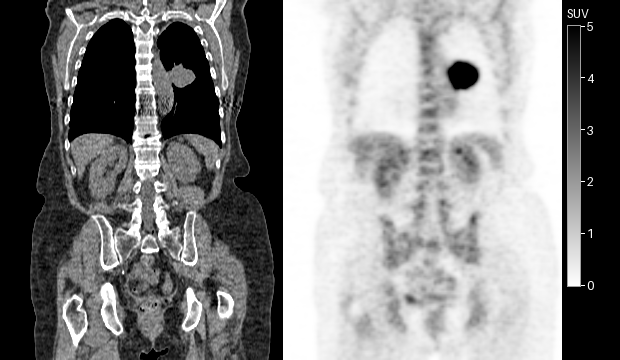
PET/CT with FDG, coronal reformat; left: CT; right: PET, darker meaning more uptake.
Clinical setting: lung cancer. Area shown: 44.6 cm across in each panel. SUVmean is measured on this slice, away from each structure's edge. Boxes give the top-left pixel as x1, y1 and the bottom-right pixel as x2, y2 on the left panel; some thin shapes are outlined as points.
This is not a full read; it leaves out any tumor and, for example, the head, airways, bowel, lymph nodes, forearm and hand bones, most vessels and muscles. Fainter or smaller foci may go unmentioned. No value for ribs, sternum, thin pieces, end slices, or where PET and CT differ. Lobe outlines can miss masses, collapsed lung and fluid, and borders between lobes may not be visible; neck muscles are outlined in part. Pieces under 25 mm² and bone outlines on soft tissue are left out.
The plane lies in the back part of the trunk.
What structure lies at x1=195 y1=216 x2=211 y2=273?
Left gluteus medius, SUVmean 0.6.
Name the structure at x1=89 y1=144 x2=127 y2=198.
Right kidney, SUVmean 2.5.
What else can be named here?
Right gluteus medius: x1=62 y1=219 x2=98 y2=297; SUVmean 0.7
Right ilium: x1=90 y1=214 x2=117 y2=269; SUVmean 2.2
Left upper lobe: x1=157 y1=22 x2=199 y2=48; SUVmean 0.4
Left kidney: x1=167 y1=142 x2=200 y2=181; SUVmean 2.4
Right upper lobe: outline 113,19 119,19 128,27 108,40 93,44 85,53 87,45 94,34 101,26; SUVmean 0.4
Right gluteus maximus: x1=62 y1=266 x2=67 y2=276
Left psoas: x1=162 y1=157 x2=173 y2=181
Right psoas: x1=121 y1=157 x2=131 y2=194; SUVmean 0.8
Left gluteus maximus: x1=214 y1=242 x2=244 y2=295 and x1=212 y1=334 x2=225 y2=357; SUVmean 0.6
Left hip bone: x1=181 y1=287 x2=200 y2=331; SUVmean 1.9
Left ribs: x1=164 y1=11 x2=191 y2=20 and x1=195 y1=26 x2=201 y2=35 and x1=153 y1=28 x2=157 y2=35 and x1=200 y1=39 x2=207 y2=46 and x1=206 y1=52 x2=211 y2=61 and x1=210 y1=67 x2=215 y2=78 and x1=216 y1=86 x2=219 y2=96 and x1=218 y1=109 x2=222 y2=117 and x1=221 y1=131 x2=224 y2=141 and x1=216 y1=159 x2=219 y2=168
Right hip bone: x1=99 y1=281 x2=121 y2=335; SUVmean 1.8
Right ribs: x1=100 y1=11 x2=127 y2=21 and x1=132 y1=26 x2=135 y2=33 and x1=85 y1=32 x2=91 y2=40 and x1=79 y1=47 x2=84 y2=55 and x1=74 y1=60 x2=80 y2=68 and x1=71 y1=77 x2=75 y2=87 and x1=68 y1=96 x2=72 y2=106 and x1=64 y1=114 x2=69 y2=123 and x1=65 y1=139 x2=68 y2=149 and x1=71 y1=165 x2=74 y2=173
Right femur: x1=62 y1=294 x2=86 y2=346; SUVmean 1.1
Right scapula: outline 66,9 70,9 74,20 78,24 88,24 95,18 95,15 97,15 95,20 90,25 84,25 83,27 82,25 78,30 77,35 73,39 72,46 69,52 69,57 67,60 68,85 66,89 65,75 67,56 71,41 76,35 76,24 68,18
Left scapula: outline 216,0 225,0 224,2 224,5 222,6 222,8 221,10 219,11 215,20 213,22 213,25 216,30 216,33 218,36 218,38 219,39 219,42 221,45 221,53 222,54 222,68 224,71 225,78 227,81 227,85 225,86 224,89 223,89 222,87 222,58 221,57 221,52 220,51 220,45 219,44 219,41 216,36 216,34 215,32 213,31 210,24 208,23 207,21 205,20 197,20 197,19 195,18 195,13 196,13 197,16 199,17 200,19 209,19 211,16 211,13 214,7 216,5; SUVmean 1.7
Vertebrae (parts of 17 levels): x1=143 y1=0 x2=146 y2=5 and x1=142 y1=7 x2=148 y2=18 and x1=125 y1=11 x2=143 y2=23 and x1=146 y1=11 x2=164 y2=23 and x1=135 y1=26 x2=152 y2=42 and x1=136 y1=43 x2=152 y2=55 and x1=136 y1=56 x2=150 y2=66 and x1=137 y1=67 x2=150 y2=78 and x1=136 y1=79 x2=152 y2=91 and x1=136 y1=92 x2=154 y2=104 and x1=134 y1=105 x2=156 y2=119 and x1=134 y1=122 x2=157 y2=134 and x1=132 y1=135 x2=160 y2=145 and x1=134 y1=148 x2=159 y2=162 and x1=134 y1=165 x2=159 y2=179 and x1=132 y1=182 x2=140 y2=192 and x1=154 y1=182 x2=166 y2=190 and x1=153 y1=195 x2=168 y2=213 and x1=118 y1=197 x2=140 y2=213 and x1=172 y1=201 x2=176 y2=203 and x1=156 y1=210 x2=168 y2=226 and x1=122 y1=212 x2=140 y2=228; SUVmean 2.4
Sacrum: x1=114 y1=229 x2=158 y2=261 and x1=158 y1=227 x2=182 y2=260; SUVmean 2.1
Right deep back muscles: x1=125 y1=0 x2=141 y2=14; SUVmean 1.5
Right lower lobe: x1=68 y1=28 x2=135 y2=140; SUVmean 0.3
Aorta: x1=153 y1=54 x2=173 y2=115; SUVmean 1.6
Liver: x1=71 y1=133 x2=113 y2=177; SUVmean 1.9
Left femur: x1=217 y1=291 x2=233 y2=320; SUVmean 0.7
Spleen: x1=186 y1=133 x2=217 y2=170; SUVmean 1.7
Left lower lobe: x1=160 y1=43 x2=220 y2=145; SUVmean 0.3
Left ilium: x1=181 y1=210 x2=197 y2=265; SUVmean 2.3
Left deep back muscles: x1=149 y1=0 x2=166 y2=14; SUVmean 1.3
Focal uptake in the left lung field, in or next to the left lower lobe, at x1=164 y1=60 x2=195 y2=89: peak above SUV 5, the top of the scale.